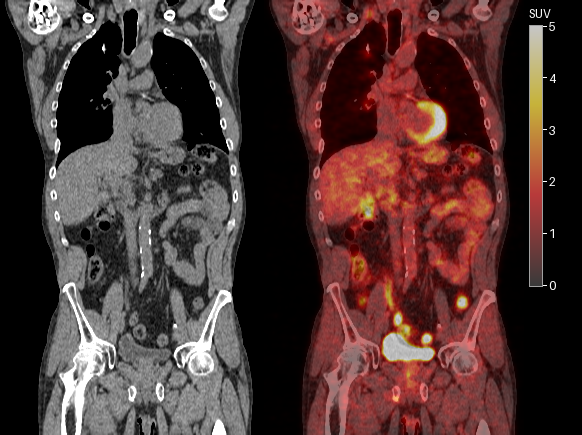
FDG PET/CT, coronal view; left: CT; right: fused PET/CT.
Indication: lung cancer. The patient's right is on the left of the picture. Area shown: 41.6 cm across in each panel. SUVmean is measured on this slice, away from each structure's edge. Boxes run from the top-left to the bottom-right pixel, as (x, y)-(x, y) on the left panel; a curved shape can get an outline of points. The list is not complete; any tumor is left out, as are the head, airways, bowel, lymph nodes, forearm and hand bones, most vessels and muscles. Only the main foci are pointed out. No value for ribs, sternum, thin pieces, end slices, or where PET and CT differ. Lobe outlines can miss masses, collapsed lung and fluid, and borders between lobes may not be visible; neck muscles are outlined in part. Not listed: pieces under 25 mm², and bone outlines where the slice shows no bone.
The plane lies in the middle of the trunk.
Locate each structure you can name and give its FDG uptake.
| Structure | Location | Uptake |
|---|---|---|
| bladder | (119, 336)-(169, 361) | peak above the display maximum of SUV 5 |
| liver | (56, 142)-(139, 224) | mean SUV 2.0 |
| lower lobe of the left lung | (183, 111)-(216, 141) and (220, 146)-(227, 151) | mean SUV 0.4, well below the liver |
| lower lobe of the right lung | (56, 122)-(111, 164) | mean SUV 0.4, well below the liver |
| middle lobe of the right lung | (56, 90)-(111, 132) | mean SUV 0.6, well below the liver |
| upper lobe of the left lung | (151, 34)-(225, 145) | mean SUV 0.5, well below the liver |
| upper lobe of the right lung | (60, 22)-(120, 95) | mean SUV 0.6, well below the liver |
| pancreas | (117, 182)-(133, 203) and (151, 169)-(161, 177) | mean SUV 1.9, similar to the liver |
| stomach with its contents | (150, 146)-(184, 164) | mean SUV 2.4, above the liver |
| left lobe of the thyroid | (137, 2)-(144, 23) | - |
| right lobe of the thyroid | (113, 0)-(121, 12) | - |
| heart muscle | outline (159, 101) (174, 103) (180, 109) (181, 114) (182, 130) (180, 136) (167, 143) (152, 143) (145, 140) (143, 136) (145, 133) (153, 139) (165, 139) (173, 135) (176, 130) (174, 112) (166, 106) (154, 106) | mean SUV 4.6, well above the liver |
| left atrium | (138, 109)-(151, 130) | - |
| right atrium | (112, 103)-(135, 136) | mean SUV 1.2, below the liver |
| left ventricle | (145, 107)-(175, 138) | mean SUV 2.5, above the liver |
| aorta | (138, 217)-(151, 273) and (131, 45)-(150, 68) and (135, 101)-(144, 110) | mean SUV 1.4, below the liver |
| left iliac artery | (173, 324)-(175, 329) | - |
| right common iliac artery | (139, 274)-(147, 290) | - |
| right iliac artery | (121, 311)-(125, 318) | - |
| left iliac vein | (173, 330)-(177, 340) | - |
| right iliac vein | (117, 319)-(124, 331) | - |
| IVC | (123, 216)-(135, 273) and (110, 131)-(131, 147) | mean SUV 1.3, below the liver |
| portal or splenic vein | (103, 171)-(127, 185) and (150, 174)-(156, 179) | mean SUV 1.4, below the liver |
| pulmonary artery | (124, 71)-(152, 91) | mean SUV 1.4, below the liver |
| left gluteus medius | (220, 311)-(236, 351) | mean SUV 1.1 |
| right gluteus medius | (48, 304)-(67, 365) | mean SUV 1.0 |
| left gluteus minimus | (214, 311)-(228, 357) | mean SUV 1.1 |
| right gluteus minimus | (66, 304)-(77, 351) | mean SUV 1.1 |
| left iliopsoas muscle | (172, 294)-(212, 340) and (201, 366)-(221, 402) | mean SUV 0.9 |
| right iliopsoas muscle | (79, 283)-(121, 340) | mean SUV 0.9 |
| left iliac bone and acetabulum | outline (221, 289) (229, 292) (230, 299) (220, 306) (216, 313) (210, 336) (210, 346) (205, 350) (195, 351) (182, 366) (176, 365) (173, 355) (176, 347) (188, 341) (197, 341) (200, 338) (211, 314) (217, 294) | mean SUV 1.1 |
| left pubis | (155, 382)-(163, 400) | mean SUV 1.4 |
| right iliac bone and acetabulum | outline (70, 281) (74, 285) (76, 301) (94, 335) (103, 341) (111, 343) (114, 347) (114, 363) (111, 368) (108, 365) (108, 358) (103, 353) (101, 355) (97, 351) (82, 351) (79, 348) (81, 342) (79, 324) (73, 306) (68, 299) (68, 294) (63, 291) (64, 285) | mean SUV 1.0 |
| right ischiopubic ramus | (128, 386)-(135, 400) | - |
| left clavicle | (164, 9)-(174, 20) | mean SUV 0.6 |
| right clavicle | (83, 13)-(92, 23) | mean SUV 0.5 |
| left femur | (188, 351)-(213, 374) and (212, 418)-(225, 434) | mean SUV 0.7 |
| right femur | (60, 349)-(103, 434) | mean SUV 0.7 |
| left humerus | (209, 0)-(225, 20) | mean SUV 0.8 |
| right humerus | (27, 0)-(59, 35) | mean SUV 0.9 |
| right ribs | (87, 30)-(95, 38) and (71, 43)-(79, 50) and (63, 62)-(69, 68) and (56, 82)-(61, 91) and (52, 101)-(57, 110) and (51, 120)-(56, 126) and (54, 139)-(59, 151) and (50, 167)-(55, 177) and (51, 189)-(55, 198) and (54, 212)-(58, 220) and (61, 238)-(67, 243) | - |
| left ribs | (164, 28)-(172, 36) and (184, 39)-(191, 46) and (199, 58)-(206, 66) and (209, 81)-(214, 89) and (215, 97)-(220, 106) and (220, 118)-(224, 128) and (225, 139)-(232, 149) and (230, 165)-(235, 173) and (233, 189)-(236, 201) and (231, 219)-(234, 224) | - |
Further areas of uptake in the abdomen or pelvis: (100, 206)-(106, 216), (193, 298)-(200, 306), (131, 313)-(136, 323), (159, 334)-(166, 342) and (140, 326)-(143, 331); brightest of these: peak above the display maximum of SUV 5.